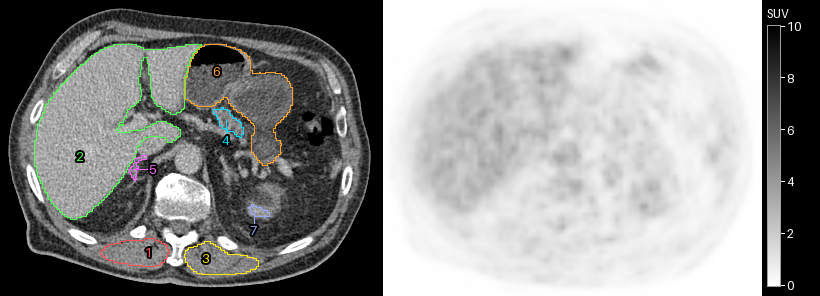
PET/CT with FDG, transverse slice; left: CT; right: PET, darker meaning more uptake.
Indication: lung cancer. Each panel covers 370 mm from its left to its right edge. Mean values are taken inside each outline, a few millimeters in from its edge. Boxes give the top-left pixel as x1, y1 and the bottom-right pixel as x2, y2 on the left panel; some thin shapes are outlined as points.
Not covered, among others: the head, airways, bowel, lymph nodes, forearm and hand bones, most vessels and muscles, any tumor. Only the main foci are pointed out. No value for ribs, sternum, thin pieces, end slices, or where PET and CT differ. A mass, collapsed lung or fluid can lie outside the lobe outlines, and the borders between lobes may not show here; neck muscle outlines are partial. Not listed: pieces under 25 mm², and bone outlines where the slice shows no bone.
Abdomen.
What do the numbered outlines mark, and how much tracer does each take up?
1: right paraspinal muscles, mean SUV 1.1
2: liver, mean SUV 2.5
3: left paraspinal muscles, mean SUV 0.8
4: pancreas, mean SUV 1.5
5: right adrenal
6: stomach with its contents, mean SUV 1.0; in or next to it: SUV up to 4.0 here
7: left kidney
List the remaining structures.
Left adrenal: x1=219 y1=157 x2=238 y2=186
Spleen: x1=256 y1=183 x2=286 y2=205
Aorta: x1=174 y1=147 x2=201 y2=172; mean SUV 2.4
IVC: x1=137 y1=137 x2=166 y2=154; mean SUV 2.0
Portal or splenic vein: x1=117 y1=112 x2=147 y2=131 and x1=281 y1=163 x2=292 y2=177
Vertebrae (parts of two levels): x1=156 y1=173 x2=209 y2=202 and x1=167 y1=234 x2=190 y2=265 and x1=191 y1=234 x2=196 y2=240; mean SUV 1.8
Right ribs: x1=30 y1=101 x2=41 y2=123 and x1=27 y1=166 x2=43 y2=202 and x1=131 y1=226 x2=145 y2=237 and x1=71 y1=230 x2=96 y2=243
Left ribs: x1=338 y1=109 x2=346 y2=136 and x1=342 y1=167 x2=350 y2=194 and x1=217 y1=237 x2=235 y2=248 and x1=279 y1=238 x2=310 y2=254